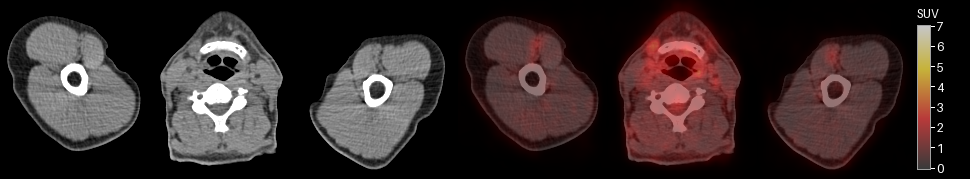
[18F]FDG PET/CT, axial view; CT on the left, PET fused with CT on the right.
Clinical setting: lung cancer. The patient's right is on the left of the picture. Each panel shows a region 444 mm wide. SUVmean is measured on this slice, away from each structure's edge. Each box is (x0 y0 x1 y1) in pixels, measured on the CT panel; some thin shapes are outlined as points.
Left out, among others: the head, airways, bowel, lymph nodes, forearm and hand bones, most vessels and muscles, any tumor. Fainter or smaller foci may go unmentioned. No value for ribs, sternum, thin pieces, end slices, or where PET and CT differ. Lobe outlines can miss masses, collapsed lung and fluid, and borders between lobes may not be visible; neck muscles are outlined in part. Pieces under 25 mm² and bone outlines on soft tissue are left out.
Level of the middle cervical spine.
The left humerus is at (363 74 391 106), SUVmean about 0.8. Right humerus, (61 63 87 95), SUVmean about 0.5. The cervical vertebra is at outline 217,83 230,91 230,97 225,102 212,104 205,100 202,104 209,112 219,117 231,108 236,98 245,100 241,108 227,115 224,121 227,130 224,131 216,130 216,121 207,113 194,110 194,101 189,99 194,91 204,92 and (239 88 247 93), SUVmean about 1.6.